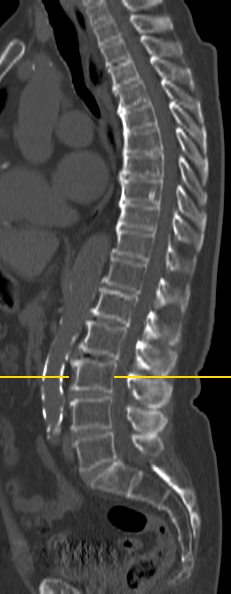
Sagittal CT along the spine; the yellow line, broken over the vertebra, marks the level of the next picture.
Level: L3.
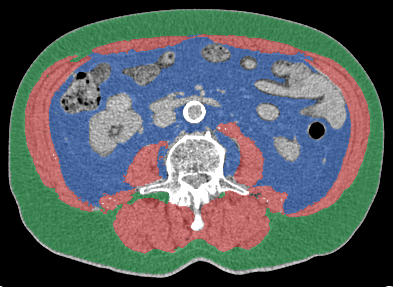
Axial CT, soft-tissue window, with three tissues tinted.
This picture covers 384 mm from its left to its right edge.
Tissue areas on this L3 slice:
Red: skeletal muscle, 184 cm²
Blue: visceral fat, 218 cm²
Green: subcutaneous fat, 234 cm²